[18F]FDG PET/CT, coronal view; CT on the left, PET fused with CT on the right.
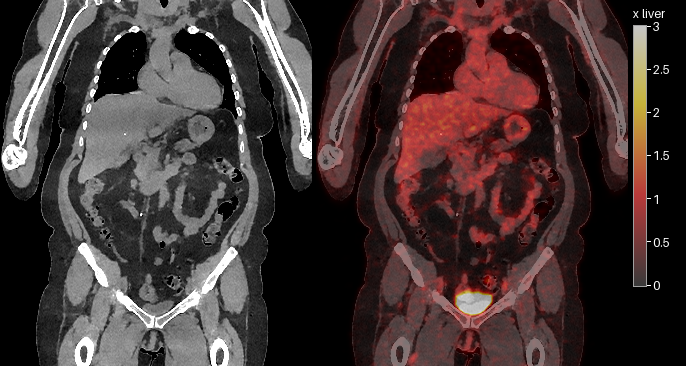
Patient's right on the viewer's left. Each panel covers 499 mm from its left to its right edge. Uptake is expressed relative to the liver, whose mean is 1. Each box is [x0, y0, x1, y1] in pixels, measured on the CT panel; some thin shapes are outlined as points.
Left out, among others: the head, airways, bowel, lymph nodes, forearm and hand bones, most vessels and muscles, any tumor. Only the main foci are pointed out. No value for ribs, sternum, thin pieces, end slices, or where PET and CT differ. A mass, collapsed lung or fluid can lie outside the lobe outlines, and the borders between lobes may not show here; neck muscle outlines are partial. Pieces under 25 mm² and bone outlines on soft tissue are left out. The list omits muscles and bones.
The plane lies in the middle of the trunk.
Urinary bladder, [143, 300, 172, 314], peak above 3 times the liver's mean, the top of the scale. The gallbladder is at [119, 151, 125, 154]. Liver, [77, 91, 193, 181], mean uptake on this slice 1.0 times the whole liver's mean. The left lower lobe is at [222, 84, 235, 115]. Right middle lobe [94, 61, 142, 96]: mean uptake 0.2 times the liver's. Left upper lobe, [175, 31, 231, 86], mean uptake 0.2 times the liver's. Right upper lobe [102, 31, 145, 63]: mean uptake 0.2 times the liver's. Pancreas [138, 147, 160, 178] and [177, 139, 196, 150]: mean uptake 0.6 times the liver's. Stomach [187, 114, 214, 143]: mean uptake 0.8 times the liver's. Left thyroid lobe at [163, 0, 176, 15]. Right thyroid lobe: [152, 5, 162, 15]. The myocardium is at outline 193,71 205,72 217,82 221,99 213,108 190,108 179,103 176,99 173,90 174,82 178,77, mean uptake 0.8 times the liver's. Right atrium, [138, 62, 167, 96], mean uptake 0.9 times the liver's. Left ventricle [185, 76, 215, 105]: mean uptake 0.8 times the liver's. The right ventricle is at [164, 82, 178, 103]. Aorta [149, 35, 170, 78] and [159, 185, 167, 205]: mean uptake 0.9 times the liver's. Left external iliac artery at [186, 277, 189, 283]. The right external iliac artery is at [122, 276, 126, 280]. The left external iliac or femoral vein is at [185, 284, 189, 294]. Right external iliac or femoral vein at [122, 281, 126, 291]. Portal and splenic vein at [144, 146, 156, 150] and [132, 141, 137, 146] and [173, 144, 178, 149]. The junction of the right ventricular outflow tract and the main pulmonary artery is at [171, 51, 193, 76], mean uptake 0.8 times the liver's.
Increased uptake in or close to the urinary bladder lies at [140, 291, 174, 314]; peak above 3 times the liver's mean, the top of the scale. The bladder's uptake reaches beyond its CT outline.